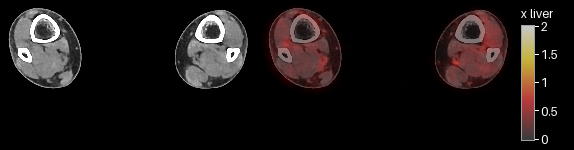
[18F]FDG PET/CT, axial view; CT on the left, PET fused with CT on the right.
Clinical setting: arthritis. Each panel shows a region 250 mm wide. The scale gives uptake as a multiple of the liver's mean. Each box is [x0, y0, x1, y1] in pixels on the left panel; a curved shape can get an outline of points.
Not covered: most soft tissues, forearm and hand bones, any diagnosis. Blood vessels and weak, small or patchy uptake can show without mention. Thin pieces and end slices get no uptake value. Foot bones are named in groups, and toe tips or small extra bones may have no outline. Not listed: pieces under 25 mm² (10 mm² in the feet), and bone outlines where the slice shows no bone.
Lower legs.
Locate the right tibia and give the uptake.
At [30, 13, 60, 41]; mean uptake 0.1 times the liver's.
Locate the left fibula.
At [227, 47, 240, 61].
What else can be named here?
Left tibia: [195, 13, 224, 43]; mean uptake 0.1 times the liver's
Right fibula: [18, 47, 31, 61]